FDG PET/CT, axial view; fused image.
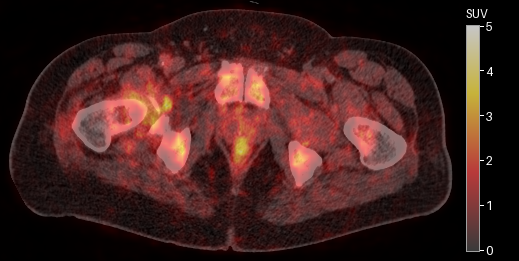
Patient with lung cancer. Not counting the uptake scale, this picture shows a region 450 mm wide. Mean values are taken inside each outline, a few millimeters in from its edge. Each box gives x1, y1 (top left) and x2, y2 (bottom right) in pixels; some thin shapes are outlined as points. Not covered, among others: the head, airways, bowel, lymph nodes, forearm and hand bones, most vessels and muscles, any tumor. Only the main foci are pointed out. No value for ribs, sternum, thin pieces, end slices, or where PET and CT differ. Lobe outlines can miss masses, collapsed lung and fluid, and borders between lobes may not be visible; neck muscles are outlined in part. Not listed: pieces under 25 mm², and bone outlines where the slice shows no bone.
Pelvis.
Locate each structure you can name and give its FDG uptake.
| Structure | Location | Uptake |
|---|---|---|
| right femoral artery | x1=160 y1=55 x2=168 y2=65 | - |
| right femoral vein | x1=169 y1=58 x2=182 y2=69 | - |
| left gluteus maximus | x1=264 y1=170 x2=408 y2=223 | SUVmean 0.6 |
| right gluteus maximus | outline 68,148 93,160 127,161 178,179 207,199 209,212 203,216 194,215 159,198 73,166 64,157 | SUVmean 0.7 |
| left iliopsoas | x1=334 y1=81 x2=365 y2=112 | SUVmean 0.9 |
| right iliopsoas | x1=122 y1=66 x2=154 y2=90 | SUVmean 1.1 |
| left ischium | x1=289 y1=141 x2=320 y2=185 | SUVmean 1.8 |
| left hip bone | x1=244 y1=67 x2=269 y2=109 | SUVmean 2.4 |
| right ischium | x1=156 y1=127 x2=189 y2=172 | SUVmean 1.9 |
| right pubic bone | x1=215 y1=61 x2=243 y2=105 | SUVmean 2.1 |
| left femur | x1=343 y1=116 x2=405 y2=170 | SUVmean 0.9 |
| right femur | x1=72 y1=94 x2=161 y2=151 | SUVmean 1.1 |